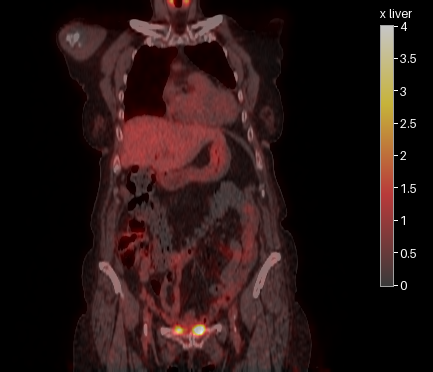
FDG PET/CT, coronal view; fused image.
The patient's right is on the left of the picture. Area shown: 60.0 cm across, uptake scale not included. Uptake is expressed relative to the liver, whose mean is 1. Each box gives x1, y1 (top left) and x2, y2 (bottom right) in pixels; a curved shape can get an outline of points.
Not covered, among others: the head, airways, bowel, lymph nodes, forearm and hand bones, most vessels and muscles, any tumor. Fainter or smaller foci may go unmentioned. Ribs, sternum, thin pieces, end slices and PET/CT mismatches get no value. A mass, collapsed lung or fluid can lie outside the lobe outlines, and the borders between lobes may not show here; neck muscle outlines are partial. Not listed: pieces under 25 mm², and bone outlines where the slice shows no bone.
The plane lies in the front part of the trunk.
Urinary bladder, x1=175 y1=322 x2=206 y2=333, peak over 4 x liver, where the scale ends. Liver, x1=121 y1=116 x2=224 y2=171, here 1.0 times the whole liver's mean. Right middle lobe x1=125 y1=78 x2=166 y2=118: mean uptake 0.3 times the liver's. Left upper lobe x1=185 y1=44 x2=234 y2=87: mean uptake 0.2 times the liver's. Right upper lobe, x1=130 y1=47 x2=176 y2=77, mean uptake 0.2 times the liver's. The stomach is at x1=160 y1=141 x2=230 y2=190, mean uptake 0.8 times the liver's. Myocardium at x1=208 y1=91 x2=237 y2=121. Right atrium, x1=163 y1=81 x2=176 y2=108, mean uptake 0.6 times the liver's. Left ventricle: x1=218 y1=97 x2=233 y2=118. The right ventricle is at x1=174 y1=72 x2=222 y2=124, mean uptake 0.7 times the liver's. The left external iliac or femoral artery is at x1=232 y1=306 x2=236 y2=318. The left femoral artery is at x1=235 y1=328 x2=237 y2=337. The right external iliac or femoral artery is at x1=141 y1=306 x2=147 y2=343. Left external iliac or femoral vein: x1=229 y1=309 x2=233 y2=330. Right femoral vein: x1=146 y1=316 x2=151 y2=337. Left gluteus medius at x1=271 y1=275 x2=282 y2=302. Left gluteus minimus, x1=261 y1=272 x2=275 y2=302, mean uptake 0.3 times the liver's. The right gluteus minimus is at x1=105 y1=278 x2=110 y2=290. Left iliopsoas x1=240 y1=272 x2=258 y2=327: mean uptake 0.3 times the liver's. Right iliopsoas, x1=122 y1=288 x2=140 y2=330, mean uptake 0.4 times the liver's. The left ilium is at outline 271,253 279,253 280,258 266,272 262,287 259,288 258,296 253,296 261,269, mean uptake 0.5 times the liver's. The left pubic bone is at x1=193 y1=325 x2=220 y2=346, mean uptake 0.8 times the liver's. Right pubic bone, x1=161 y1=328 x2=191 y2=346, mean uptake 0.8 times the liver's. Right ilium outline 100,263 107,263 107,265 113,269 121,293 116,293 113,281 108,274 101,271: mean uptake 0.5 times the liver's. Left clavicle, x1=187 y1=16 x2=220 y2=40, mean uptake 0.3 times the liver's. Right clavicle x1=131 y1=22 x2=170 y2=40: mean uptake 0.4 times the liver's. The right humerus is at x1=67 y1=34 x2=78 y2=46. Sternum at x1=168 y1=34 x2=190 y2=46. Right ribs: x1=133 y1=47 x2=135 y2=58 and x1=123 y1=72 x2=126 y2=83 and x1=119 y1=91 x2=123 y2=102 and x1=119 y1=106 x2=123 y2=118 and x1=116 y1=125 x2=121 y2=140 and x1=114 y1=156 x2=119 y2=171. Left ribs: x1=223 y1=47 x2=226 y2=55 and x1=234 y1=72 x2=236 y2=80 and x1=238 y1=91 x2=241 y2=102 and x1=242 y1=113 x2=245 y2=121 and x1=248 y1=128 x2=252 y2=140 and x1=256 y1=153 x2=260 y2=168.
On PET there is increased uptake at x1=174 y1=325 x2=184 y2=333 and x1=192 y1=325 x2=205 y2=333, in or next to the urinary bladder (brightest of these: peak over 4 x liver, where the scale ends).
A focus of increased uptake lies in the lower neck, near the midline, at x1=168 y1=0 x2=174 y2=5; peak uptake 2.3 times the liver's mean. Focal uptake in the lower neck, near the midline, at x1=183 y1=0 x2=189 y2=5: peak uptake 2.3 times the liver's mean.